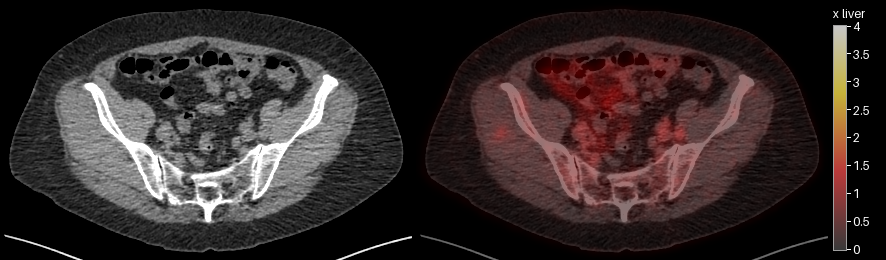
18F-FDG PET/CT, transverse slice; CT on the left, PET fused with CT on the right.
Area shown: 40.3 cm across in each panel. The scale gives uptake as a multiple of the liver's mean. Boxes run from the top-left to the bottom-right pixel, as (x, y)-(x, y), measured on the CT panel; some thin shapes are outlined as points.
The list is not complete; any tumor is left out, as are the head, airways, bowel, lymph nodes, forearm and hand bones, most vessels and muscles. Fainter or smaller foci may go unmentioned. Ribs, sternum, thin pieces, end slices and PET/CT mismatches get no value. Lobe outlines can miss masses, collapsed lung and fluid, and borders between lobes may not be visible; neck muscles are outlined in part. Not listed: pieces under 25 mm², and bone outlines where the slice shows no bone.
The slice passes through the pelvis.
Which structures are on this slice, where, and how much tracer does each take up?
On this slice:
Left iliac artery: (258, 126)-(267, 138)
Right iliac artery: (160, 120)-(170, 127)
Left iliac vein: (243, 128)-(256, 139)
Right iliac vein: (157, 126)-(170, 139)
Left deep back muscles: (218, 206)-(241, 219); mean uptake 0.3 times the liver's
Right deep back muscles: (175, 205)-(202, 221); mean uptake 0.2 times the liver's
Left gluteus maximus: outline (312, 176) (318, 176) (318, 182) (298, 201) (265, 215) (251, 215) (252, 209) (271, 194); mean uptake 0.3 times the liver's
Right gluteus maximus: outline (72, 163) (133, 189) (162, 206) (170, 218) (165, 221) (148, 218) (100, 195) (77, 178) (71, 170); mean uptake 0.2 times the liver's
Left gluteus medius: outline (343, 96) (353, 99) (353, 111) (350, 127) (336, 153) (285, 184) (272, 184) (288, 152) (325, 124) (335, 103); mean uptake 0.3 times the liver's
Right gluteus medius: outline (66, 94) (77, 100) (91, 130) (136, 168) (141, 185) (115, 178) (78, 161) (69, 153) (61, 135) (58, 115) (58, 100); mean uptake 0.4 times the liver's
Left gluteus minimus: (320, 89)-(339, 125)
Right gluteus minimus: outline (81, 91) (87, 92) (97, 118) (119, 145) (92, 130) (78, 102) (77, 94); mean uptake 0.3 times the liver's
Left iliopsoas: (260, 79)-(321, 139); mean uptake 0.3 times the liver's
Right iliopsoas: (97, 79)-(153, 139); mean uptake 0.4 times the liver's
Left ilium: outline (325, 74) (338, 84) (325, 97) (321, 118) (313, 127) (294, 137) (277, 162) (267, 188) (257, 198) (252, 198) (258, 148) (284, 142) (311, 115) (322, 91); mean uptake 0.6 times the liver's
Right ilium: outline (86, 83) (94, 83) (102, 91) (111, 116) (122, 130) (131, 139) (144, 143) (157, 156) (164, 186) (161, 199) (149, 192) (129, 149) (101, 122); mean uptake 0.6 times the liver's
Sacrum: (160, 148)-(257, 221); mean uptake 0.5 times the liver's